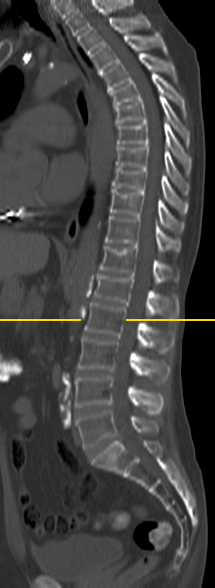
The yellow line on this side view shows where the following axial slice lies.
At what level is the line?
The line crosses the L2 vertebral body.
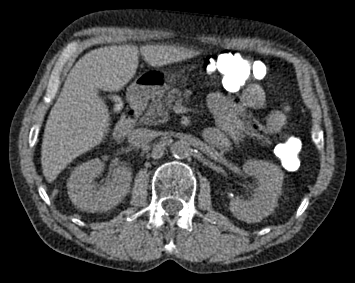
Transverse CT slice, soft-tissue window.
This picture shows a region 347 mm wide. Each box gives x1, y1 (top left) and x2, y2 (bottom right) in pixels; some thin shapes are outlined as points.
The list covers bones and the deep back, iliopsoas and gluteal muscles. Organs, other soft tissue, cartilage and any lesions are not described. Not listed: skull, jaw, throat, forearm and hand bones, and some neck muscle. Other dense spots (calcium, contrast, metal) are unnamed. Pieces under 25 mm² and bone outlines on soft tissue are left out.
[{"structure": "part of L1", "location": "x1=166 y1=242 x2=173 y2=250 and x1=177 y1=219 x2=182 y2=227"}, {"structure": "L2 vertebra", "location": "x1=128 y1=162 x2=201 y2=230"}, {"structure": "left 10th rib", "location": "x1=313 y1=131 x2=322 y2=145"}, {"structure": "left 11th rib", "location": "x1=297 y1=199 x2=307 y2=215"}, {"structure": "left 12th rib", "location": "x1=260 y1=228 x2=269 y2=233"}, {"structure": "right 10th rib", "location": "x1=29 y1=125 x2=38 y2=145"}, {"structure": "right 11th rib", "location": "x1=39 y1=186 x2=48 y2=204"}, {"structure": "right 12th rib", "location": "x1=72 y1=219 x2=82 y2=224"}, {"structure": "left deep back muscles", "location": "x1=179 y1=222 x2=244 y2=259"}, {"structure": "right deep back muscles", "location": "x1=92 y1=222 x2=164 y2=259"}, {"structure": "left psoas", "location": "x1=200 y1=177 x2=210 y2=207"}, {"structure": "right psoas", "location": "x1=133 y1=171 x2=145 y2=204"}]